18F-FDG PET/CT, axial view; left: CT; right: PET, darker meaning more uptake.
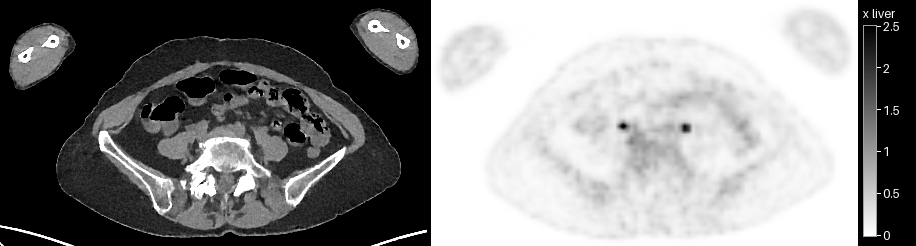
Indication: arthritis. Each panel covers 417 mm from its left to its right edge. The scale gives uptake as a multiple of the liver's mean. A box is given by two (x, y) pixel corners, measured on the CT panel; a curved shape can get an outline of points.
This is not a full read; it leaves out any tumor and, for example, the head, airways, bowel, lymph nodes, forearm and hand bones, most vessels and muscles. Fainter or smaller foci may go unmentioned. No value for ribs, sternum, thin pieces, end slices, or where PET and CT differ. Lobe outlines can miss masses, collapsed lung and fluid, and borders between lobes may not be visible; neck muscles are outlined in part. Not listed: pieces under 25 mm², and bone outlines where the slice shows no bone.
Lower abdomen, at the iliac crests.
The left iliac artery is at (235, 123)-(246, 134). Right iliac artery at (195, 120)-(207, 131). Left iliac vein: (215, 126)-(241, 134). Right iliac vein at (196, 131)-(204, 140). Left deep back muscles (233, 191)-(283, 225): mean uptake 0.2 times the liver's. The right deep back muscles are at (175, 194)-(221, 227), mean uptake 0.2 times the liver's. Right gluteus medius: (111, 158)-(146, 191). The left psoas is at (255, 129)-(286, 160), mean uptake 0.2 times the liver's. The right psoas is at (159, 131)-(194, 159), mean uptake 0.3 times the liver's. Left ilium outline (345, 146) (344, 156) (308, 186) (298, 204) (286, 202) (285, 186) (289, 179) (311, 170): mean uptake 0.5 times the liver's. The right ilium is at outline (100, 130) (106, 130) (113, 144) (140, 168) (170, 182) (172, 205) (167, 212) (160, 215) (142, 180) (118, 159) (100, 150), mean uptake 0.4 times the liver's. The sacrum is at (180, 180)-(185, 188). Vertebra, (186, 137)-(268, 176) and (234, 177)-(253, 195) and (196, 179)-(215, 198), mean uptake 0.7 times the liver's.